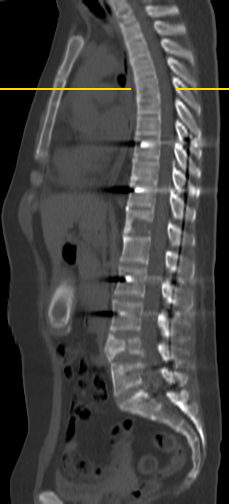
The yellow line on this side view shows where the following axial slice lies.
The line runs through the body of T6.
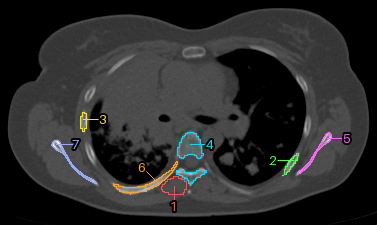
CT, axial slice, bone window.
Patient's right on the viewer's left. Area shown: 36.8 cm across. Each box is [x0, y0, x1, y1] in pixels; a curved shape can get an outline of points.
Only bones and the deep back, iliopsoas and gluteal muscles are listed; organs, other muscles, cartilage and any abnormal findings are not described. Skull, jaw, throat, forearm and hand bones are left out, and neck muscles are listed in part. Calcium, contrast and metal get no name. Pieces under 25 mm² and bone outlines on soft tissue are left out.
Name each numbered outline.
1: right deep back muscles
2: left 6th rib
3: right 5th rib
4: T6 vertebra
5: left scapula
6: right 7th rib
7: right scapula
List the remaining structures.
Left 3rd rib: [251, 45, 277, 57]
Left 4th rib: [296, 76, 307, 92]
Left 5th rib: [304, 116, 309, 137]
Left 7th rib: [205, 161, 230, 186]
Right 3rd rib: [107, 56, 132, 74]
Right 4th rib: [85, 87, 95, 101]
Right 6th rib: [85, 144, 95, 165]
Sternum: [182, 46, 204, 57]
Left deep back muscles: [194, 176, 223, 197]